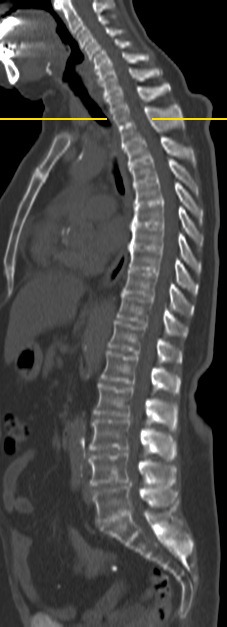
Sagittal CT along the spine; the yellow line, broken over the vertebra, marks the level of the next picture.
The line runs through the body of T2.
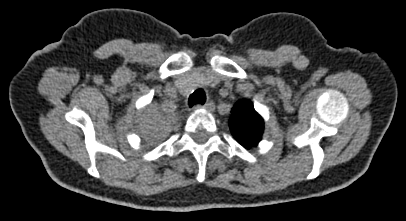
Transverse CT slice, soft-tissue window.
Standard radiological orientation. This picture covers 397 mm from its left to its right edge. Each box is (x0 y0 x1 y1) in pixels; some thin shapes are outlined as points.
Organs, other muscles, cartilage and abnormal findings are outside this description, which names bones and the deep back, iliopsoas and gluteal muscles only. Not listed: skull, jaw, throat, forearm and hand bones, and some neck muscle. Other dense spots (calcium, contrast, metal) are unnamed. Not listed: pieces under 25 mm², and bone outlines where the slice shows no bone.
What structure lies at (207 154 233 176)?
Left deep back muscles.
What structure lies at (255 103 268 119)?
Left 1st rib.
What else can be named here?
Part of T3: (169 136 193 155) and (214 137 231 158) and (198 168 203 181)
Right scapula: outline 75,106 86,111 97,137 119,154 96,152 96,176 88,171 90,160 82,129 66,118
Left humerus: (314 89 348 127)
Right deep back muscles: (166 153 196 176)
Right 3rd rib: (146 136 178 159)
Left clavicle: (212 57 246 78)
T2 vertebra: (186 110 216 130) and (190 137 216 167)
Right 2nd rib: (129 134 140 147)
Left scapula: outline 313,116 337,130 319,140 324,158 318,174 309,177 314,163 312,151 308,145 295,144 292,138 308,129
Left 2nd rib: (258 140 271 152)
Left 3rd rib: (225 136 254 161)
Right 1st rib: (137 91 153 107)
Right clavicle: (159 54 190 78)